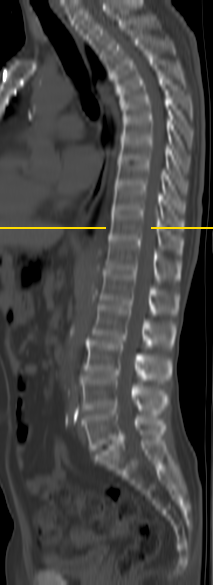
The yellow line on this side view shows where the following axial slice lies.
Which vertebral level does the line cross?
The slice is at T11.
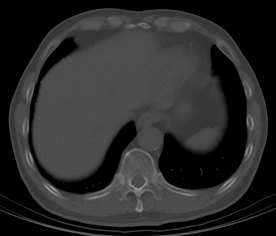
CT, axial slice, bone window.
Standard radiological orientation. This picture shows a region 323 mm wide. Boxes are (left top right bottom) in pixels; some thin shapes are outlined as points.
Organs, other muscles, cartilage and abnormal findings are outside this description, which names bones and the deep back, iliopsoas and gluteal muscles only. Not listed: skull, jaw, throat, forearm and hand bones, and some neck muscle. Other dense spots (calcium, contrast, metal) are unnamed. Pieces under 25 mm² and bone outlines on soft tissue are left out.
| Structure | Location |
|---|---|
| part of T10 | (135 197 142 211) |
| T11 | (114 149 161 200) |
| left rib 6 | (222 47 233 59) |
| left rib 7 | (243 81 250 98) |
| left rib 8 | (247 115 253 130) |
| left rib 9 | (245 144 252 160) |
| left rib 10 | (217 177 235 192) |
| left rib 11 | outline 158,172 161,173 164,180 169,184 176,188 194,192 195,195 187,195 162,188 157,179 |
| right rib 6 | (44 48 51 57) |
| right rib 7 | (26 83 33 101) |
| right rib 8 | (23 119 27 136) |
| right rib 9 | (26 150 32 167) |
| right rib 10 | (43 183 64 198) |
| right rib 11 | (86 175 119 198) |
| left paraspinal muscles | (144 194 198 212) |
| right paraspinal muscles | (84 197 134 212) |